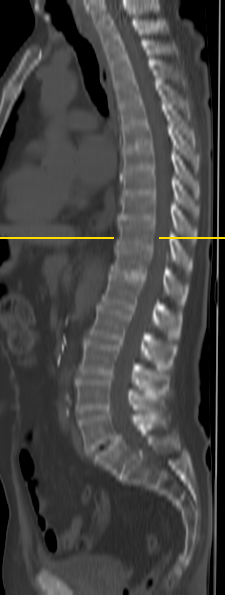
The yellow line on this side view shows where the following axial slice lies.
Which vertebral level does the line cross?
The line runs through the body of T11.
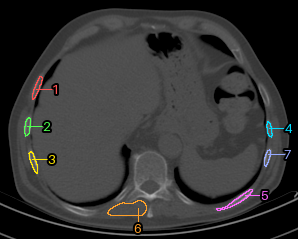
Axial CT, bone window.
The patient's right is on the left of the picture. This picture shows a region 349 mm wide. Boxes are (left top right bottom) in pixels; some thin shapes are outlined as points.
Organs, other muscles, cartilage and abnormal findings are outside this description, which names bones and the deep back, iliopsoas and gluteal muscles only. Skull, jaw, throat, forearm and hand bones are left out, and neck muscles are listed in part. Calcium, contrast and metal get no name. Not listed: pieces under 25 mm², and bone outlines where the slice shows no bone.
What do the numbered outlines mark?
1: right 7th rib
2: right 8th rib
3: right 9th rib
4: left 8th rib
5: left 10th rib
6: right deep back muscles
7: left 9th rib
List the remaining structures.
Part of T10: (147 209 151 217)
T11 vertebra: (126 151 172 202)
Left 6th rib: (232 48 242 62)
Left 7th rib: (259 85 268 106)
Left 11th rib: (167 181 192 204)
Right 10th rib: (65 205 96 215)
Right 11th rib: (114 185 130 201)
Left deep back muscles: (154 201 195 216)